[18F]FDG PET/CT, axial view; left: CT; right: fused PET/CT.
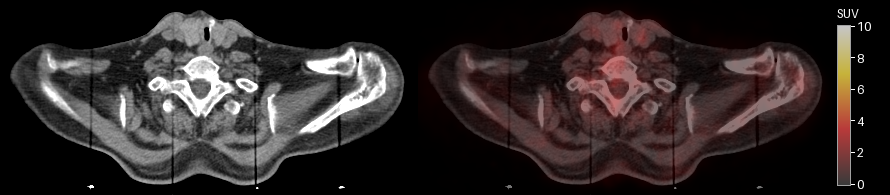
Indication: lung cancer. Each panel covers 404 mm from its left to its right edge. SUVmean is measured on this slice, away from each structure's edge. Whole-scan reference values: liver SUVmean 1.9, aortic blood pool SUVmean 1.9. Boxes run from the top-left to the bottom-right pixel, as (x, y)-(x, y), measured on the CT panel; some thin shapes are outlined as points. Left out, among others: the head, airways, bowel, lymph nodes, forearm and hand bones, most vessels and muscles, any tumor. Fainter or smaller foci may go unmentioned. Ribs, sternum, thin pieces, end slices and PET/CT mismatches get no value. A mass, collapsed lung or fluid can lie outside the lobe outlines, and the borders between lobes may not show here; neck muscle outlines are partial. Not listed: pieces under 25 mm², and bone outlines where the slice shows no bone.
Lower neck and top of the chest.
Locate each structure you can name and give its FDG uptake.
Structures:
Left thyroid lobe: (212, 25)-(224, 45)
Right thyroid lobe: (180, 21)-(202, 46); SUVmean about 1.1, below the liver
Left deep back muscles: (207, 107)-(234, 135); SUVmean about 0.9
Right deep back muscles: (165, 106)-(192, 137); SUVmean about 0.8
Left clavicle: (306, 50)-(356, 73); SUVmean about 0.9
Right clavicle: (62, 62)-(77, 66) and (48, 58)-(56, 67)
Left scapula: outline (369, 53) (378, 59) (384, 71) (381, 92) (336, 115) (319, 128) (301, 132) (303, 127) (360, 86) (362, 81) (357, 64) (360, 56); SUVmean about 0.9
Right scapula: (42, 84)-(72, 113) and (120, 99)-(125, 119)
Vertebrae (parts of three levels): (179, 56)-(218, 77) and outline (213, 76) (232, 84) (237, 92) (225, 92) (204, 117) (193, 114) (175, 92) (161, 92) (167, 81) (184, 80) (192, 94) (201, 100) (209, 94) (212, 88) (209, 80) and (164, 100)-(172, 111) and (225, 101)-(238, 112); SUVmean about 1.6
Right rib: (149, 78)-(165, 89)
Left rib: (234, 79)-(257, 91)